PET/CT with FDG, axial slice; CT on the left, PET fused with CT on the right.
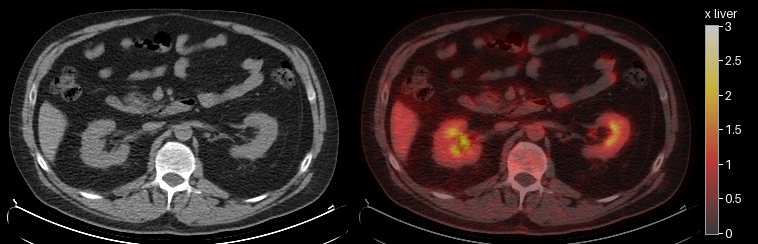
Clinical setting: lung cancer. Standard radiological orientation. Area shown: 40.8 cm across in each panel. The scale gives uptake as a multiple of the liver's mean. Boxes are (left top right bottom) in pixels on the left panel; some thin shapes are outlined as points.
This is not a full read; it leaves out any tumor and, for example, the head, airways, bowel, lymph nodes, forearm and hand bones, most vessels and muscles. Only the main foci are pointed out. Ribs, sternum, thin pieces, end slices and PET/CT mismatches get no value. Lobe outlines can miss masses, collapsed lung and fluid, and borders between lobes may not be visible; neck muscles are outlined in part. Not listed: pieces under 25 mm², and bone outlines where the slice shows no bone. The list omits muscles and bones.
The slice passes through the abdomen.
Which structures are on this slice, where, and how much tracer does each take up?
| Structure | Location | Uptake |
|---|---|---|
| left kidney | (230 113 277 158) | mean uptake 1.2 times the liver's |
| right kidney | (81 119 128 167) | mean uptake 1.1 times the liver's |
| liver | (38 101 67 160) | here 1.0 times the whole liver's mean |
| pancreas | (127 92 155 112) | mean uptake 0.5 times the liver's |
| aorta | (174 123 192 140) | mean uptake 0.7 times the liver's |
| inferior vena cava | (143 122 160 130) | - |
On PET there is increased uptake at (109 136 114 144), in or next to the right kidney (peak uptake 2.4 times the liver's mean).